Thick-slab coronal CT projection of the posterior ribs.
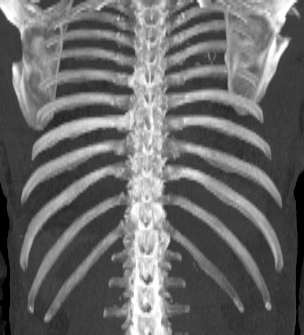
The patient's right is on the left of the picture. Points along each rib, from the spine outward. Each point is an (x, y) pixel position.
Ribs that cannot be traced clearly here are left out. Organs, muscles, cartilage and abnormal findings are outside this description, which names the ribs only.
Left 1st rib: (202, 2)
Right 2nd rib: (80, 6)
Left 2nd rib: (180, 4)
Right 3rd rib: (122, 24) (101, 16) (80, 16)
Left 3rd rib: (180, 19) (200, 11) (221, 8)
Right 4th rib: (122, 40) (101, 34) (80, 34)
Left 4th rib: (180, 37) (201, 27) (222, 25)
Right 5th rib: (121, 59) (100, 52) (79, 53)
Left 5th rib: (179, 56) (200, 48) (221, 45)
Right 6th rib: (120, 78) (99, 74) (79, 75)
Left 6th rib: (179, 77) (200, 70) (220, 71)
Right 7th rib: (119, 100) (99, 98) (78, 99)
Left 7th rib: (178, 98) (199, 95) (220, 96)
Right 8th rib: (119, 122) (98, 122) (77, 127)
Left 8th rib: (177, 122) (198, 120) (219, 124)
Right 9th rib: (118, 145) (97, 148) (76, 158)
Left 9th rib: (176, 146) (197, 150) (218, 158)
Right 10th rib: (117, 169) (96, 175) (75, 188)
Left 10th rib: (175, 172) (196, 175) (217, 186)
Right 11th rib: (116, 200) (95, 210) (74, 227)
Left 11th rib: (175, 199) (195, 209) (216, 224)
Right 12th rib: (116, 233) (96, 252) (75, 276)
Left 12th rib: (174, 234) (196, 253) (217, 274)